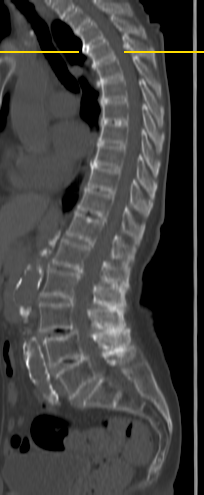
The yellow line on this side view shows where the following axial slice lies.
The line runs through the body of T4.
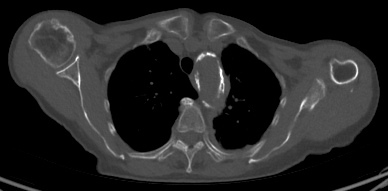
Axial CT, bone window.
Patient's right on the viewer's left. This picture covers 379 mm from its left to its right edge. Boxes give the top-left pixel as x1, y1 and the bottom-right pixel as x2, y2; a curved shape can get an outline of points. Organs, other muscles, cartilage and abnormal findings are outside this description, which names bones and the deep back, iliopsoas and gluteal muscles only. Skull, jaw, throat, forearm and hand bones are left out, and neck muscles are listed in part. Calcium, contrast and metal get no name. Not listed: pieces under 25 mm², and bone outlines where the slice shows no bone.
Labeled structures:
- T4 vertebra: x1=177 y1=101 x2=204 y2=132 and x1=174 y1=145 x2=201 y2=171
- Part of T5: x1=159 y1=152 x2=170 y2=159 and x1=175 y1=140 x2=186 y2=145 and x1=194 y1=142 x2=203 y2=147 and x1=209 y1=153 x2=219 y2=160
- Left 1st rib: x1=237 y1=37 x2=257 y2=56
- Left 2nd rib: x1=276 y1=74 x2=284 y2=87
- Left 3rd rib: x1=280 y1=99 x2=285 y2=106
- Left 4th rib: x1=271 y1=116 x2=278 y2=126
- Left 5th rib: x1=204 y1=134 x2=236 y2=159 and x1=241 y1=142 x2=264 y2=157
- Right 1st rib: x1=134 y1=32 x2=159 y2=47
- Right 2nd rib: x1=105 y1=67 x2=113 y2=81
- Right 3rd rib: x1=104 y1=101 x2=109 y2=111
- Right 4th rib: x1=109 y1=123 x2=115 y2=134
- Right 5th rib: x1=130 y1=135 x2=175 y2=158
- Left clavicle: x1=207 y1=19 x2=235 y2=39
- Right clavicle: x1=154 y1=15 x2=189 y2=37
- Left humerus: x1=329 y1=58 x2=358 y2=85
- Right humerus: x1=29 y1=19 x2=75 y2=68
- Left scapula: outline 317,79 324,84 324,96 310,110 301,112 282,145 264,158 249,162 251,155 261,157 283,142 302,100
- Right scapula: outline 76,55 87,116 109,147 123,154 122,158 107,148 89,124 77,87 56,72
- Left deep back muscles: x1=194 y1=153 x2=213 y2=168
- Right deep back muscles: x1=165 y1=151 x2=185 y2=167